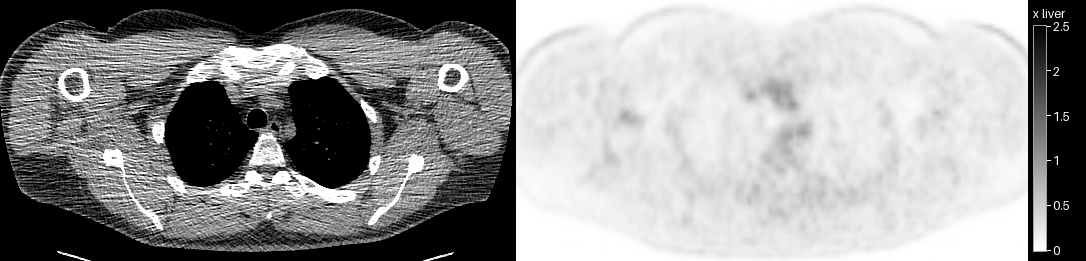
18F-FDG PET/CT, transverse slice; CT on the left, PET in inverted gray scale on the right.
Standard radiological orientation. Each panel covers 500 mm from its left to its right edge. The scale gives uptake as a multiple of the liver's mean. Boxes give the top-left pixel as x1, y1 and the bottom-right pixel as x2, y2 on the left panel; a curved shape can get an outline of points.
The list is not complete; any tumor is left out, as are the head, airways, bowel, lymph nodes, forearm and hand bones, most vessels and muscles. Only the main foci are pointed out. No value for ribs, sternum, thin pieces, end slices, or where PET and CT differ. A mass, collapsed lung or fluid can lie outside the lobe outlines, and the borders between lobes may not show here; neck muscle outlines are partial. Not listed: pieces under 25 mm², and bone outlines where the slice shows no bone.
The slice passes through the chest.
| Structure | Location | Uptake |
|---|---|---|
| upper lobe of the left lung | x1=285 y1=79 x2=367 y2=184 | about 0.2 x liver |
| upper lobe of the right lung | x1=167 y1=82 x2=257 y2=186 | about 0.2 x liver |
| left paraspinal muscles | x1=272 y1=188 x2=307 y2=219 | about 0.4 x liver |
| right paraspinal muscles | x1=224 y1=188 x2=262 y2=221 | about 0.4 x liver |
| left clavicle | x1=278 y1=60 x2=295 y2=75 | - |
| right clavicle | x1=219 y1=57 x2=240 y2=79 | - |
| left humerus | x1=438 y1=63 x2=467 y2=92 | about 0.2 x liver |
| right humerus | x1=58 y1=68 x2=90 y2=101 | about 0.3 x liver |
| left scapula | outline 415,154 423,158 421,169 408,177 397,200 370,224 369,220 374,213 395,197 406,175 409,159 | - |
| right scapula | outline 106,149 120,151 125,180 130,191 144,209 157,217 160,228 134,201 120,169 105,162 103,154 | about 0.3 x liver |
| sternum | x1=227 y1=44 x2=291 y2=69 | - |
| vertebrae (parts of two levels) | x1=251 y1=135 x2=283 y2=165 and x1=248 y1=171 x2=260 y2=178 and x1=274 y1=171 x2=288 y2=178 and x1=248 y1=175 x2=271 y2=191 and x1=274 y1=175 x2=288 y2=184 and x1=231 y1=183 x2=248 y2=194 and x1=286 y1=183 x2=303 y2=194 | about 0.6 x liver |
| right ribs | x1=188 y1=63 x2=205 y2=85 and x1=154 y1=125 x2=163 y2=142 and x1=169 y1=177 x2=187 y2=191 and x1=216 y1=184 x2=230 y2=195 | - |
| left ribs | x1=309 y1=57 x2=328 y2=79 and x1=361 y1=102 x2=376 y2=122 and x1=369 y1=157 x2=379 y2=173 and outline 291,172 325,188 350,192 354,194 353,198 338,202 306,192 | - |